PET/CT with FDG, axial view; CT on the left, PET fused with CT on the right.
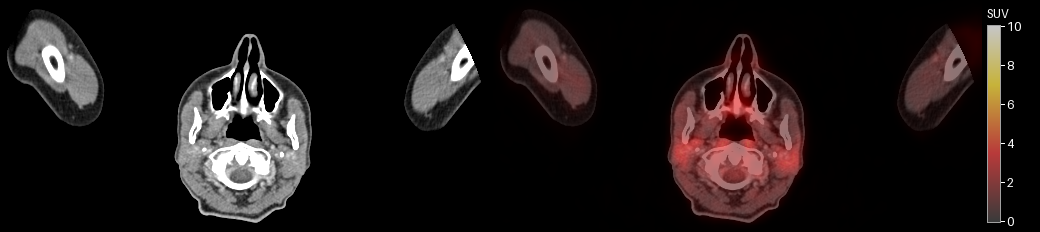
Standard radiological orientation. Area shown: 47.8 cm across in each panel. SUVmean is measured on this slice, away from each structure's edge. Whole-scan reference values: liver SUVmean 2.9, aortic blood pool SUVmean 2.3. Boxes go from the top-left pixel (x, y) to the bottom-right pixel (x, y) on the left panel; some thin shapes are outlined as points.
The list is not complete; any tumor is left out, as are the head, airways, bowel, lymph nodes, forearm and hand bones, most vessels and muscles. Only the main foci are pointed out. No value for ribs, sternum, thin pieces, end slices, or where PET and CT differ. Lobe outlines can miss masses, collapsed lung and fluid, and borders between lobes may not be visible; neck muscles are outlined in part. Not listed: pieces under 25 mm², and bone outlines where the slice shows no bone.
Level of the upper cervical spine.
The left humerus is at (451, 48) to (473, 81), SUVmean 0.7. Right humerus (42, 45) to (64, 82): SUVmean 0.9. Cervical vertebrae (parts of two levels), (202, 144) to (269, 174) and (236, 152) to (247, 163) and (220, 178) to (253, 189), SUVmean 2.2.